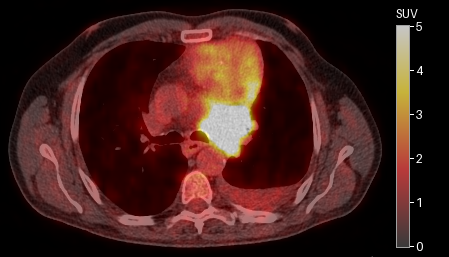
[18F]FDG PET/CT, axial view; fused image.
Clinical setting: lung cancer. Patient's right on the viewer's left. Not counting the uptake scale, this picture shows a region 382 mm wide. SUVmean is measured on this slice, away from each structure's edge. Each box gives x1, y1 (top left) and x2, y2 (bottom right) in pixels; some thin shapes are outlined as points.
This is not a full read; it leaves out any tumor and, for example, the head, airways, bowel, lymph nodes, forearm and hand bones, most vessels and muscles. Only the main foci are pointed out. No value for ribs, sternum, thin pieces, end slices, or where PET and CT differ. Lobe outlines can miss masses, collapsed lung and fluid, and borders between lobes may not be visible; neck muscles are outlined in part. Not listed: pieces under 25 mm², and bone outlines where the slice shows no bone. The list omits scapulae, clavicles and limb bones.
The slice passes through the chest.
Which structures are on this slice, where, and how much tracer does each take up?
Structures:
Left lower lobe: x1=222 y1=144 x2=309 y2=185; SUVmean about 0.6
Right lower lobe: outline 172,144 180,144 180,156 188,164 184,165 184,177 180,178 180,189 175,190 175,198 159,214 126,214 117,202 106,198 106,190 125,190 126,194 146,190 151,185 151,178 156,177 156,169 164,168; SUVmean about 0.6
Left upper lobe: x1=251 y1=36 x2=313 y2=160; SUVmean about 0.5
Right upper lobe: x1=77 y1=40 x2=184 y2=193; SUVmean about 0.6
Aorta: x1=197 y1=149 x2=225 y2=173 and x1=156 y1=86 x2=184 y2=106; SUVmean about 1.6
Pulmonary artery: x1=190 y1=93 x2=228 y2=129 and x1=152 y1=127 x2=158 y2=134
Left deep back muscles: x1=206 y1=219 x2=238 y2=239; SUVmean about 0.6
Right deep back muscles: x1=164 y1=219 x2=192 y2=239; SUVmean about 0.7
Sternum: x1=181 y1=28 x2=212 y2=42
Vertebrae (parts of two levels): x1=183 y1=172 x2=211 y2=203 and x1=166 y1=207 x2=234 y2=226 and x1=195 y1=222 x2=203 y2=232; SUVmean about 1.9
Right ribs: outline 82,78 80,104 78,105 77,137 73,140 72,129 70,128 72,126 73,102 and x1=79 y1=170 x2=100 y2=203 and x1=118 y1=215 x2=154 y2=225
Left ribs: x1=312 y1=101 x2=320 y2=152 and x1=295 y1=176 x2=311 y2=203 and x1=233 y1=207 x2=275 y2=221
An area of increased uptake lies in the chest, left of the midline, next to the left upper lobe, covering x1=197 y1=45 x2=260 y2=157; peak over SUV 5, where the scale ends.